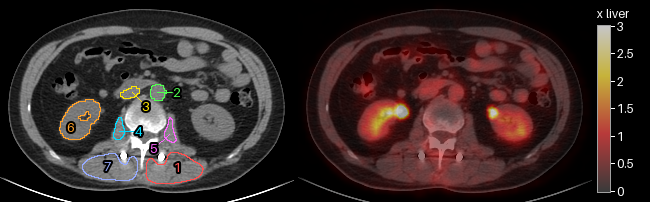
[18F]FDG PET/CT, transverse slice; CT on the left, PET fused with CT on the right.
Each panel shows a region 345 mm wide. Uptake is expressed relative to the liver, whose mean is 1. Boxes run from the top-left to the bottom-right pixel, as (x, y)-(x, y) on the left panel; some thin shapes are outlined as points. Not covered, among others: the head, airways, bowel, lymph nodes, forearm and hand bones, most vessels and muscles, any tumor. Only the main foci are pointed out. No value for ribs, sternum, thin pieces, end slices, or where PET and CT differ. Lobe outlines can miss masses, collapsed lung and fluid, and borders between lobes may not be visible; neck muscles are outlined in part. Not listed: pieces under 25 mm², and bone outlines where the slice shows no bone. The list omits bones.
Abdominal level.
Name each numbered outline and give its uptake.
1: left deep back muscles, mean uptake 0.3 times the liver's
2: aorta, mean uptake 0.8 times the liver's
3: inferior vena cava
4: right psoas
5: left psoas
6: right kidney, mean uptake 1.4 times the liver's
7: right deep back muscles, mean uptake 0.3 times the liver's
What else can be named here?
Left kidney: (191, 104)-(233, 139); mean uptake 1.2 times the liver's
On PET there is increased uptake at (191, 108)-(199, 117), in or next to the left kidney (peak over 3 x liver, where the scale ends). On PET there is increased uptake at (77, 104)-(110, 127), in or next to the right kidney (peak over 3 x liver, where the scale ends).